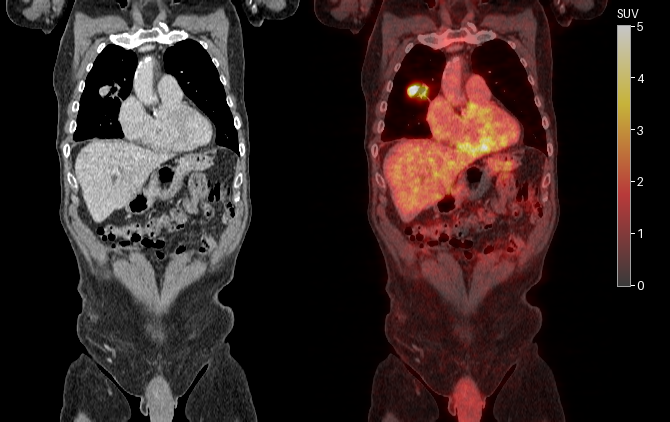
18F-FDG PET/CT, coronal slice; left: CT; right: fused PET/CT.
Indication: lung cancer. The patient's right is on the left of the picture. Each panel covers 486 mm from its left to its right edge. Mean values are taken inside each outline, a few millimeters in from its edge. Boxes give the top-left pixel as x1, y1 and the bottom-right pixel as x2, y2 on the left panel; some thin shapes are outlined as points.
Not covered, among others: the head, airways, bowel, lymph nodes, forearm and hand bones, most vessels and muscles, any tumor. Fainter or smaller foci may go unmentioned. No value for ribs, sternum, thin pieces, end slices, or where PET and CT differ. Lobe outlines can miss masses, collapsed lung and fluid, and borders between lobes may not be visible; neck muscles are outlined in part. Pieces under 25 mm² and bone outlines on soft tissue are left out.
The plane lies in the front part of the trunk.
On this slice:
Liver: x1=74 y1=141 x2=173 y2=222; mean SUV 2.2
Middle lobe of the right lung: x1=74 y1=99 x2=122 y2=140; mean SUV 0.4
Upper lobe of the left lung: x1=164 y1=39 x2=238 y2=153; mean SUV 0.3
Upper lobe of the right lung: x1=80 y1=45 x2=136 y2=100; mean SUV 0.4
Stomach with its contents: outline 193,154 202,154 210,158 210,166 204,170 192,170 186,173 183,176 181,188 173,196 169,198 159,198 158,196 142,213 132,213 125,209 125,204 137,191 142,191 148,187 151,181 151,174 158,167 163,167 164,165 176,167 179,159; mean SUV 1.1
Heart muscle: x1=167 y1=105 x2=213 y2=149; mean SUV 2.7
Right atrium: x1=118 y1=96 x2=150 y2=140; mean SUV 2.1
Left ventricle: x1=182 y1=114 x2=208 y2=142; mean SUV 2.3
Right ventricle: x1=141 y1=96 x2=186 y2=151; mean SUV 2.6
Aorta: x1=134 y1=58 x2=155 y2=104; mean SUV 1.7
Portal or splenic vein: x1=112 y1=167 x2=117 y2=173
Pulmonary artery: x1=156 y1=75 x2=182 y2=98; mean SUV 1.7
Left clavicle: x1=160 y1=23 x2=167 y2=31
Sternum: x1=131 y1=26 x2=166 y2=46
Right ribs: x1=110 y1=36 x2=120 y2=42 and x1=97 y1=43 x2=103 y2=52 and x1=87 y1=64 x2=91 y2=70 and x1=79 y1=81 x2=84 y2=91 and x1=73 y1=101 x2=78 y2=112 and x1=70 y1=120 x2=75 y2=132 and x1=63 y1=144 x2=69 y2=157 and x1=68 y1=174 x2=75 y2=185
Left ribs: x1=176 y1=32 x2=185 y2=40 and x1=200 y1=41 x2=206 y2=48 and x1=212 y1=58 x2=218 y2=67 and x1=219 y1=75 x2=225 y2=83 and x1=226 y1=98 x2=232 y2=106 and x1=233 y1=118 x2=239 y2=128 and x1=239 y1=144 x2=244 y2=155 and x1=234 y1=174 x2=241 y2=187
A focus of increased uptake lies in the right lung field, in or next to the upper lobe of the right lung, at x1=100 y1=84 x2=119 y2=98; peak above the display maximum of SUV 5.